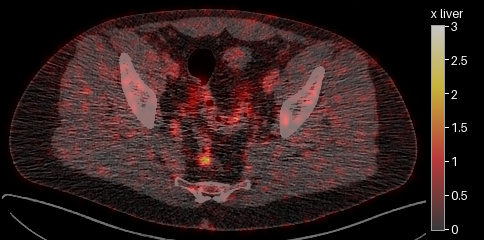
PET/CT with FDG, axial slice; fused image.
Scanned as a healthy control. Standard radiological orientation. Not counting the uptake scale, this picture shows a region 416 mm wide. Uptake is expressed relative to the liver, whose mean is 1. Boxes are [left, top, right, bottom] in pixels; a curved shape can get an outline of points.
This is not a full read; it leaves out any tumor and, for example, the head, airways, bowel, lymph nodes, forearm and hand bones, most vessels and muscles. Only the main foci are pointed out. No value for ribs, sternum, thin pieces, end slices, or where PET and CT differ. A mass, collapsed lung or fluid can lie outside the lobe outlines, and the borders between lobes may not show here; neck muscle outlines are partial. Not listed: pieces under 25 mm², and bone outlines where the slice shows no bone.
Pelvis.
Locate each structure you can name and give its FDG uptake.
The left external iliac artery is at [272, 68, 280, 76]. Right external iliac artery: [163, 52, 169, 62]. Left external iliac vein: [263, 74, 274, 91]. Right external iliac vein: [166, 60, 178, 78]. Left gluteus maximus [249, 134, 375, 202]: about 0.2 x liver. Right gluteus maximus, [58, 114, 175, 201], about 0.2 x liver. Left gluteus medius [306, 59, 374, 144]: about 0.2 x liver. Right gluteus medius [61, 51, 108, 125]: about 0.3 x liver. The left gluteus minimus is at outline 333,65 342,66 334,101 323,118 310,125 323,95 324,77, about 0.3 x liver. Right gluteus minimus, [98, 49, 131, 118], about 0.3 x liver. Left iliopsoas muscle, [273, 43, 326, 98], about 0.2 x liver. Right iliopsoas muscle, [115, 32, 165, 88], about 0.3 x liver. Left iliac bone, [279, 66, 323, 138], about 0.4 x liver. The right iliac bone is at [119, 52, 155, 128], about 0.5 x liver. The sacrum is at [175, 177, 249, 202], about 0.5 x liver.